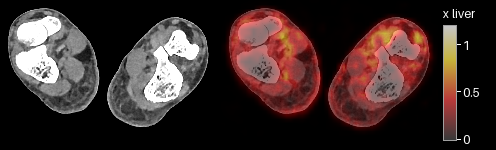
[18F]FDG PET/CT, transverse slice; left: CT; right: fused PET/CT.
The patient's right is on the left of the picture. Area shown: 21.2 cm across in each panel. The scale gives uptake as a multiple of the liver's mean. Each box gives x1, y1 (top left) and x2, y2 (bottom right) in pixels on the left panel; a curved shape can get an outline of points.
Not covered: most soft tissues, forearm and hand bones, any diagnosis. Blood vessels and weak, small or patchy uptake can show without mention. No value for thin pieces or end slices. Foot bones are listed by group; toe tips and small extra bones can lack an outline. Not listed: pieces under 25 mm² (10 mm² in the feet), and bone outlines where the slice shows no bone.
Ankle or foot level.
The left tarsal bones are at x1=144 y1=30 x2=198 y2=103, about 0.1 x liver. Right tarsal bones x1=17 y1=16 x2=60 y2=83: about 0.1 x liver.